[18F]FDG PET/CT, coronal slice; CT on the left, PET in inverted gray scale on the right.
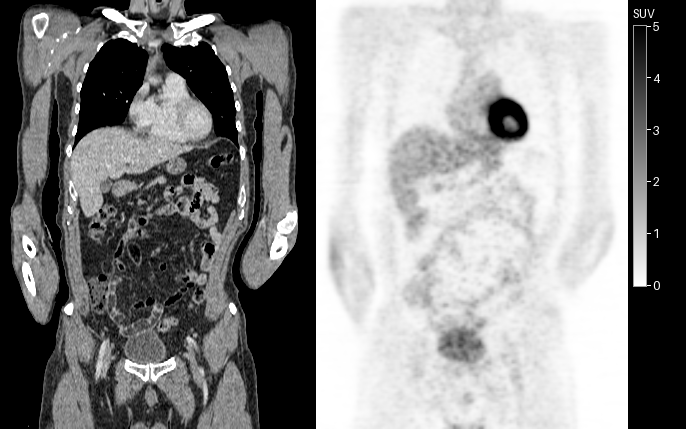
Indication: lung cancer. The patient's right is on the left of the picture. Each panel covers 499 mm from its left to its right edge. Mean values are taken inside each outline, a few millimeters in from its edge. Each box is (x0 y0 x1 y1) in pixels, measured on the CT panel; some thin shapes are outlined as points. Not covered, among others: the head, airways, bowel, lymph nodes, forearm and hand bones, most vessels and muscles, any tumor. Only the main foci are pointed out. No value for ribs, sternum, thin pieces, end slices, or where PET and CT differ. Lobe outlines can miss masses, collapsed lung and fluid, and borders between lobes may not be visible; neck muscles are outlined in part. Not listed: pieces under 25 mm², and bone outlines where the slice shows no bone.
The plane lies in the front part of the trunk.
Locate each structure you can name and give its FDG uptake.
The urinary bladder is at (124 332 165 364), peak SUV 3.6 in this picture. The gallbladder is at (99 180 111 192), SUVmean 0.7, below the liver. The liver is at (70 127 191 216), SUVmean 1.6. Left lower lobe: (220 133 236 143). Right lower lobe (75 103 123 143): SUVmean 0.3, well below the liver. Right middle lobe (80 81 137 117): SUVmean 0.3, well below the liver. Left upper lobe (162 43 236 134): SUVmean 0.3, well below the liver. The right upper lobe is at (83 39 147 87), SUVmean 0.3, well below the liver. Pancreas at (146 176 165 186). Stomach, (166 155 185 173) and (115 180 137 194), SUVmean 1.6, similar to the liver. The myocardium is at (174 97 213 141), above SUV 5, the top of the scale. Right atrium (127 84 148 126): SUVmean 1.1, below the liver. Left ventricle (185 105 208 136): SUVmean 4.9, well above the liver. Right ventricle, (143 82 189 141), SUVmean 1.7, similar to the liver. The left external iliac or femoral artery is at (186 335 198 349). Left femoral artery: (200 367 203 372). The right external iliac or femoral artery is at (96 341 106 374). Left external iliac or femoral vein, (186 345 198 374), SUVmean 0.8, below the liver. Right external iliac or femoral vein: (102 347 111 372). Pulmonary artery (165 73 184 85): SUVmean 1.2, below the liver. Left iliopsoas, (204 318 226 370), SUVmean 0.5. Right iliopsoas (77 322 95 361): SUVmean 0.5. The left pubic bone is at (150 358 174 381), SUVmean 1.1. Left ilium: (229 303 235 314). Right pubic bone, (124 360 148 381), SUVmean 1.1. The right ilium is at (65 303 72 314). Left clavicle (171 15 213 38): SUVmean 0.7. Right clavicle, outline 104,9 117,11 128,21 145,22 142,35 137,36 123,21 112,20 105,16, SUVmean 0.8. Left humerus (277 212 296 233): SUVmean 0.5. Right humerus, (32 13 47 36), SUVmean 0.5. The right ribs are at (112 32 126 38) and (97 43 102 51) and (83 64 88 72) and (77 84 81 91) and (75 105 79 113) and (72 126 76 136) and (66 144 70 156) and (69 182 76 199) and (68 206 70 213). Left ribs at (191 32 199 40) and (212 45 215 53) and (226 66 229 74) and (230 84 234 91) and (235 101 239 110) and (236 122 240 130) and (240 146 243 158) and (238 187 245 205) and (240 210 243 218).